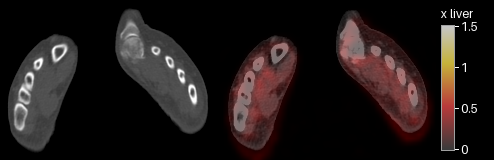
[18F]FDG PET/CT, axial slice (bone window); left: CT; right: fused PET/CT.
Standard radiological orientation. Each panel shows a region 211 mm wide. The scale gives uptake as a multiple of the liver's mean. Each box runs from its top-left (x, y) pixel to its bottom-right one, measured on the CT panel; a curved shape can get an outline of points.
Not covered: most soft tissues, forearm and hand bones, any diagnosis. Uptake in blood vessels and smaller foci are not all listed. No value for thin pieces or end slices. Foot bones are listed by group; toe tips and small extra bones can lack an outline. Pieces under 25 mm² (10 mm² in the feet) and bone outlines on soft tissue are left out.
Ankle or foot level.
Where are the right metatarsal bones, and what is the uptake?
Outline (41, 56) (44, 60) (35, 74) (24, 128) (18, 130) (14, 124) (17, 93) (26, 73) and (51, 43) to (67, 63); mean uptake 0.1 times the liver's.
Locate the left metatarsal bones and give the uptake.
Outline (152, 45) (158, 47) (163, 55) (170, 56) (183, 70) (186, 79) (194, 85) (197, 95) (195, 106) (190, 101) (186, 87) (163, 57) (151, 52) and (121, 36) to (144, 61); mean uptake 0.1 times the liver's.
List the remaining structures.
Left toe bones: (121, 19) to (138, 38)